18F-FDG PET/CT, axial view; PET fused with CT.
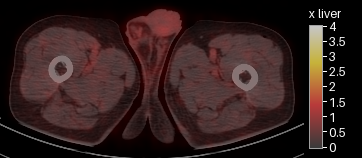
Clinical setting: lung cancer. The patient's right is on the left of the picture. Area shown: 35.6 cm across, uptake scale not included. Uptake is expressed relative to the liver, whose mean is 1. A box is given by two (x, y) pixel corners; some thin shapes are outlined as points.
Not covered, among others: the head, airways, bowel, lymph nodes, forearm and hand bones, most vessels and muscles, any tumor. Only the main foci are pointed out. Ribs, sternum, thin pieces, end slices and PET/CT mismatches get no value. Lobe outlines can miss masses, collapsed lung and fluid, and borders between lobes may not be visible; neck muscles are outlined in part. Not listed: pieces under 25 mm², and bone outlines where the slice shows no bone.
Level of the upper thighs, below the pelvic bones.
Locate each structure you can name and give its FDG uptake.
Structures:
Left gluteus maximus: (203, 103)-(249, 131); about 0.3 x liver
Right gluteus maximus: (46, 101)-(89, 126); about 0.3 x liver
Left femur: (232, 64)-(257, 90); about 0.2 x liver
Right femur: (48, 55)-(72, 82); about 0.2 x liver